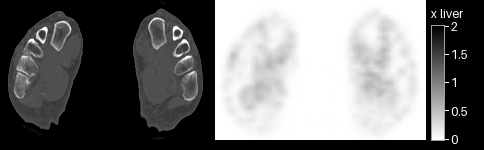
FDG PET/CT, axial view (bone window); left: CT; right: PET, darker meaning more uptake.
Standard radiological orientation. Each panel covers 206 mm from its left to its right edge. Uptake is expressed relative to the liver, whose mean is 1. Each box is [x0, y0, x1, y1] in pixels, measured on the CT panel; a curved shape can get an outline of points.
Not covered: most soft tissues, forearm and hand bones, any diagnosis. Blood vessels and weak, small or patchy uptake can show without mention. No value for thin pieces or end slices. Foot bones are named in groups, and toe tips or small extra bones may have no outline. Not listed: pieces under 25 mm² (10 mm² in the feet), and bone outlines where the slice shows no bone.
Ankle or foot level.
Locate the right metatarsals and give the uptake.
Outline 59,19 66,19 71,24 71,31 60,49 53,48 48,40 43,44 42,55 37,58 37,71 25,95 18,97 13,91 16,66 27,39 39,27 48,26 51,30; about 0.1 x liver.
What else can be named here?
Left metatarsals: [172, 24, 197, 100] and [149, 16, 166, 48]; about 0.1 x liver